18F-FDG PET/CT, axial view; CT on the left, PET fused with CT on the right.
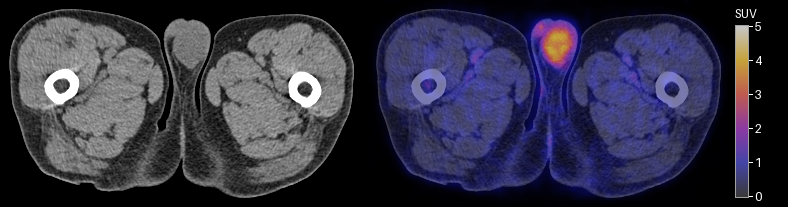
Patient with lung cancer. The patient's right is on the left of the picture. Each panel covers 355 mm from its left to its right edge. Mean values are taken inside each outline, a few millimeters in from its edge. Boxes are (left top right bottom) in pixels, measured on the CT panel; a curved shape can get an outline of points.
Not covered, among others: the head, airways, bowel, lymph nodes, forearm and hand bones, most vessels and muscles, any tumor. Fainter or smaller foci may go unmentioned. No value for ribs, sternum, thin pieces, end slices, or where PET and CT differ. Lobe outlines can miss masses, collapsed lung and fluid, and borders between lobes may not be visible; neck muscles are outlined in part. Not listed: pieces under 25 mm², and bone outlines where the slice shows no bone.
Level of the upper thighs, below the pelvic bones.
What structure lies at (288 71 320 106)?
Left femur, mean SUV 0.6.
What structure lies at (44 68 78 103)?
Right femur, mean SUV 0.7.
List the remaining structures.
Left gluteus maximus: (292 133 312 160)
Right gluteus maximus: (47 128 97 169); mean SUV 0.4